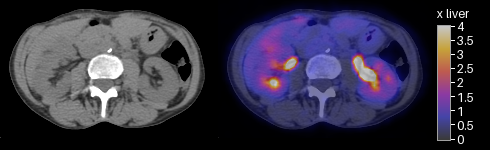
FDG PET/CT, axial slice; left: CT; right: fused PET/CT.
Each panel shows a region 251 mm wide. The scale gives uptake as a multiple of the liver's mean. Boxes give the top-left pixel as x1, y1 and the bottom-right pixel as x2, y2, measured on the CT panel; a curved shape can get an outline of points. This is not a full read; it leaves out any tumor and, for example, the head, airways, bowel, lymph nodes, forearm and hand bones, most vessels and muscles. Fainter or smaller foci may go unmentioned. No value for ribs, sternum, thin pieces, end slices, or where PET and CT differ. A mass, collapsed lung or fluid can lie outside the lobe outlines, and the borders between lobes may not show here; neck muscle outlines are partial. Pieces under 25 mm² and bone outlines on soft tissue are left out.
Abdomen.
[{"structure": "left kidney", "location": "x1=140 y1=57 x2=180 y2=100", "uptake": "mean uptake 1.4 times the liver's"}, {"structure": "right kidney", "location": "x1=33 y1=46 x2=64 y2=92 and x1=56 y1=80 x2=67 y2=93", "uptake": "mean uptake 1.4 times the liver's"}, {"structure": "liver", "location": "outline 74,20 84,21 73,30 71,39 63,39 41,53 31,86 27,79 26,61 38,38 50,26", "uptake": "mean uptake on this slice 1.2 times the whole liver's mean"}, {"structure": "pancreas", "location": "x1=90 y1=29 x2=100 y2=39"}, {"structure": "stomach", "location": "x1=140 y1=29 x2=162 y2=50", "uptake": "mean uptake 0.9 times the liver's; within 1 cm of its outline or inside it: peak uptake 3.1 times the liver's mean"}, {"structure": "aorta", "location": "x1=99 y1=40 x2=112 y2=51"}, {"structure": "inferior vena cava", "location": "x1=79 y1=44 x2=96 y2=56"}, {"structure": "left deep back muscles", "location": "x1=109 y1=96 x2=153 y2=124", "uptake": "mean uptake 0.3 times the liver's"}, {"structure": "right deep back muscles", "location": "x1=52 y1=97 x2=99 y2=125", "uptake": "mean uptake 0.3 times the liver's"}, {"structure": "left psoas", "location": "x1=124 y1=59 x2=138 y2=87", "uptake": "mean uptake 0.2 times the liver's"}, {"structure": "right psoas", "location": "x1=68 y1=63 x2=85 y2=88", "uptake": "mean uptake 0.4 times the liver's"}, {"structure": "vertebra", "location": "x1=88 y1=55 x2=122 y2=78 and outline 90,87 94,87 103,93 106,93 110,89 116,92 115,96 110,96 106,100 103,116 102,100 96,94 91,95", "uptake": "mean uptake 0.7 times the liver's"}]
Increased uptake in or close to the left kidney lies at x1=134 y1=55 x2=161 y2=91; peak above 4 times the liver's mean, the top of the scale. On PET there is increased uptake at x1=45 y1=77 x2=62 y2=89 and x1=54 y1=57 x2=79 y2=70, in or next to the right kidney (brightest of these: peak above 4 times the liver's mean, the top of the scale).